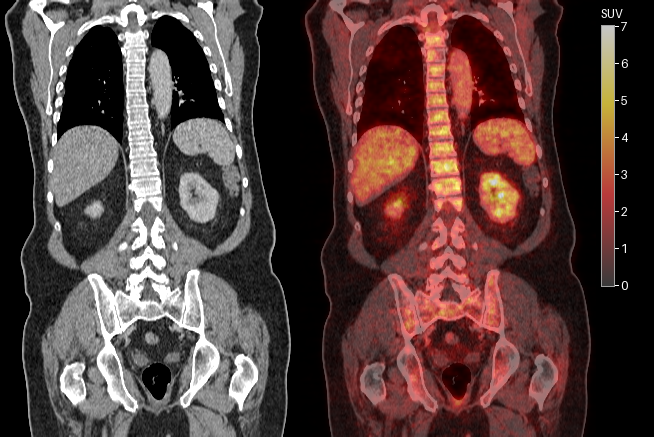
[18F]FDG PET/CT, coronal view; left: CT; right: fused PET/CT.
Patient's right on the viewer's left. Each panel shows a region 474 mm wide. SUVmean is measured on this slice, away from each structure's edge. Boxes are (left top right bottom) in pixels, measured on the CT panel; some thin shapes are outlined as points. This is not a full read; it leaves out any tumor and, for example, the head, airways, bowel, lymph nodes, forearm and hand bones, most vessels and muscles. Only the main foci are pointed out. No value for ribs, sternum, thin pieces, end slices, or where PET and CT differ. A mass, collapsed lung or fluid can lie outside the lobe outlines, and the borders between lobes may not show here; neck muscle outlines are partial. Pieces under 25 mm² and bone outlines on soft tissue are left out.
The plane lies in the back part of the trunk.
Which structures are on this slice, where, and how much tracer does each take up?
Outlined structures:
Left kidney: (178 173 217 222); SUVmean 4.2
Right kidney: (85 201 102 217)
Liver: (51 126 117 205); SUVmean 3.2
Left lower lobe: (166 53 222 127) and (152 38 160 48); SUVmean 0.9
Right lower lobe: (57 49 122 142); SUVmean 0.9
Left upper lobe: (151 17 207 65); SUVmean 0.9
Right upper lobe: (76 26 120 65); SUVmean 1.0
Spleen: (173 118 234 166); SUVmean 3.1
Aorta: (149 51 172 117); SUVmean 2.7
Left deep back muscles: (164 249 186 277) and (138 0 149 7); SUVmean 1.4
Right deep back muscles: (108 0 125 8) and (120 264 127 275)
Left gluteus maximus: (260 336 264 355)
Right gluteus maximus: (44 332 55 353); SUVmean 0.8
Left gluteus medius: (199 272 261 352); SUVmean 0.8
Right gluteus medius: (53 279 95 363); SUVmean 0.8
Left gluteus minimus: (215 341 219 344)
Left psoas: (167 214 174 226)
Right psoas: (127 214 128 220)
Left ilium, acetabulum and ischium: (180 268 217 408); SUVmean 2.0
Right hip bone: outline 89,274 100,276 113,294 111,301 113,302 120,331 109,338 109,344 116,353 121,368 122,380 128,395 136,403 134,412 126,410 118,400 117,402 112,400 107,391 108,384 98,368 96,358 104,348 106,341 101,331 95,293 88,278; SUVmean 2.0
Sacrum: (114 287 183 329); SUVmean 2.5
Right clavicle: (52 0 67 3)
Left femur: (229 354 257 408); SUVmean 0.7
Right femur: (60 362 84 404); SUVmean 0.6
Left scapula: outline 205,0 210,0 211,2 211,16 215,24 216,38 230,79 230,95 227,95 225,91 225,69 215,38 214,24 208,13 197,5 198,2 204,2; SUVmean 1.5
Right scapula: outline 31,0 45,0 44,7 42,8 42,12 44,13 45,16 47,17 48,19 50,19 50,20 52,21 53,23 59,23 60,21 62,21 62,25 61,25 60,27 59,27 58,29 56,30 55,33 53,34 53,37 51,39 51,42 50,43 50,65 51,66 51,78 50,79 50,83 48,86 48,91 49,92 49,100 50,101 50,106 51,107 51,112 50,113 46,113 46,105 48,102 48,84 50,80 50,75 51,74 51,69 49,65 49,41 51,37 51,32 49,31 46,24 44,22 42,18 42,15 40,14 40,13 38,12 37,10 33,10 33,9 30,7 29,4; SUVmean 1.1
Vertebrae (parts of 18 levels): (129 0 135 1) and (121 4 142 16) and (110 15 127 25) and (137 15 146 25) and (124 32 144 48) and (126 49 144 61) and (127 64 144 78) and (126 79 144 93) and (127 94 146 108) and (127 109 148 125) and (128 126 152 140) and (129 141 155 158) and (129 159 158 175) and (131 178 160 196) and (149 197 160 209) and (134 199 144 211) and (131 218 145 245) and (151 218 163 247) and (131 236 138 248) and (159 236 163 247) and (118 242 126 250) and (173 242 177 248) and (134 246 161 267) and (129 257 134 267) and (162 259 164 265) and outline 145,266 148,266 150,271 156,276 163,274 165,278 163,282 152,277 143,277 137,281 135,286 131,280 131,274 138,276 145,269 and (126 276 132 290) and (166 279 168 282) and (152 283 164 292) and (134 285 142 292); SUVmean 3.4 away from the foci
Right ribs: outline 101,17 110,17 111,22 95,23 87,29 84,29 79,35 78,32 82,27 82,24 89,23 90,21 97,21 and (118 34 123 40) and (65 47 72 55) and (121 47 125 55) and (59 66 66 76) and (56 83 62 93) and (56 98 61 106) and (53 113 59 123) and (52 133 56 145) and (48 159 51 172) and (48 191 51 202) and (54 221 59 230)
Left ribs: (151 11 164 18) and (171 13 188 22) and (144 30 147 37) and (193 30 202 40) and (204 47 210 55) and (209 64 215 72) and (214 79 219 89) and (218 98 224 108) and (225 118 231 130) and (236 146 240 158) and (243 178 247 187) and (240 208 243 215)
On PET there is increased uptake at (184 174 203 188), (195 208 202 217) and (196 191 205 202), in or next to the left kidney (brightest of these: peak above SUV 7, the top of the scale).
There is a focus of increased uptake in the spine (peak SUV 6.1 in this picture), at (142 161 152 170). There is a focus of increased uptake in the spine (peak SUV 5.5 in this picture), at (137 184 140 188). Focal uptake in the spine, at (153 186 158 188): peak SUV 5.5 in this picture. A focus of increased uptake lies in the spine, at (134 163 139 168); peak SUV 5.2 in this picture. Focal uptake in the spine, at (145 180 156 183): peak SUV 5.2 in this picture.